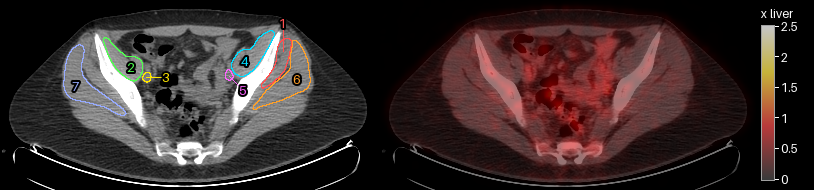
18F-FDG PET/CT, transverse slice; CT on the left, PET fused with CT on the right.
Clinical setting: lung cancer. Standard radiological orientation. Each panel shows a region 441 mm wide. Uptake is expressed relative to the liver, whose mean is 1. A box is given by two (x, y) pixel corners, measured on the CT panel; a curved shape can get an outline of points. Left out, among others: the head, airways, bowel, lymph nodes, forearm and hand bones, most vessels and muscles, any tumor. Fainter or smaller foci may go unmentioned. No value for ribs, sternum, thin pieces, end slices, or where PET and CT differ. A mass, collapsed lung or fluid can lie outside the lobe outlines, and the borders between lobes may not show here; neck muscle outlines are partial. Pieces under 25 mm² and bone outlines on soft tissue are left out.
The slice passes through the pelvis.
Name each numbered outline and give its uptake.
1: left gluteus minimus, mean uptake 0.3 times the liver's
2: right iliopsoas, mean uptake 0.3 times the liver's
3: right external iliac vein
4: left iliopsoas, mean uptake 0.3 times the liver's
5: left external iliac vein
6: left gluteus medius, mean uptake 0.3 times the liver's
7: right gluteus medius, mean uptake 0.3 times the liver's
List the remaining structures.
Left external iliac artery: (226, 61)-(230, 68)
Right external iliac artery: (146, 65)-(149, 71)
Left gluteus maximus: outline (294, 97) (301, 97) (303, 100) (303, 109) (298, 115) (260, 133) (234, 155) (224, 155) (227, 142) (257, 113); mean uptake 0.2 times the liver's
Right gluteus maximus: outline (73, 101) (84, 102) (122, 121) (148, 140) (155, 157) (148, 157) (128, 144) (85, 124) (74, 113); mean uptake 0.3 times the liver's
Right gluteus minimus: outline (87, 40) (92, 43) (97, 68) (119, 98) (103, 91) (88, 77) (83, 59); mean uptake 0.3 times the liver's
Left ilium: outline (277, 33) (279, 40) (270, 71) (254, 89) (245, 105) (236, 112) (234, 96) (239, 82) (262, 62); mean uptake 0.4 times the liver's
Right ilium: outline (95, 35) (114, 69) (134, 84) (140, 98) (144, 123) (138, 122) (119, 92) (103, 75); mean uptake 0.5 times the liver's
Sacrum: (156, 143)-(221, 163); mean uptake 0.6 times the liver's